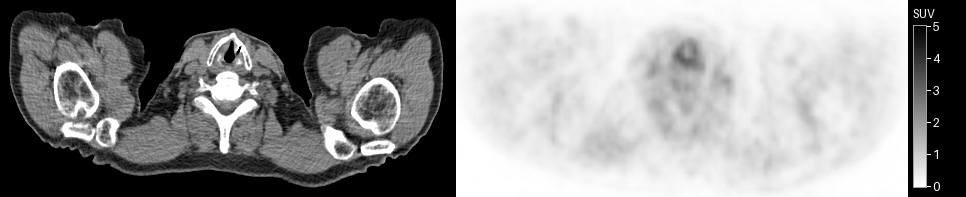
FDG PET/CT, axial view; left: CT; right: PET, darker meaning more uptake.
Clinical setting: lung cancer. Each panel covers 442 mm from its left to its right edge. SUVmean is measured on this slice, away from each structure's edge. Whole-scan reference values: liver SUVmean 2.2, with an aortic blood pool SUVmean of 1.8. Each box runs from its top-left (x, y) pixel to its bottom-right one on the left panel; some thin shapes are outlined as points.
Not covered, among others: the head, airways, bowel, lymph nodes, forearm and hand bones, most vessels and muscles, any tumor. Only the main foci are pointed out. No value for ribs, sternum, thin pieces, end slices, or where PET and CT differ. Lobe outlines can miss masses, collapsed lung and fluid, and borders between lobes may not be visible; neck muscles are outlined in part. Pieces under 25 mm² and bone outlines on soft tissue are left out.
The slice passes through the lower neck.
Outlined structures:
Left deep back muscles (part): (232, 117) to (260, 147); SUVmean 1.1
Right deep back muscles (part): (184, 114) to (216, 144); SUVmean 0.9
Left clavicle: (323, 127) to (354, 158); SUVmean 0.5
Right clavicle: (96, 119) to (119, 145); SUVmean 0.6
Left humerus: (351, 77) to (400, 136); SUVmean 0.4
Right humerus: (54, 61) to (98, 119); SUVmean 0.5
Left scapula: (361, 139) to (393, 155); SUVmean 0.5
Right scapula: (62, 116) to (95, 140); SUVmean 0.6
Cervical vertebrae (parts of two levels): (197, 73) to (257, 98) and outline (198, 96) (205, 97) (223, 116) (230, 116) (249, 99) (256, 102) (256, 107) (240, 113) (231, 122) (226, 152) (220, 149) (220, 124) (211, 113) (204, 112) (194, 103); SUVmean 1.7